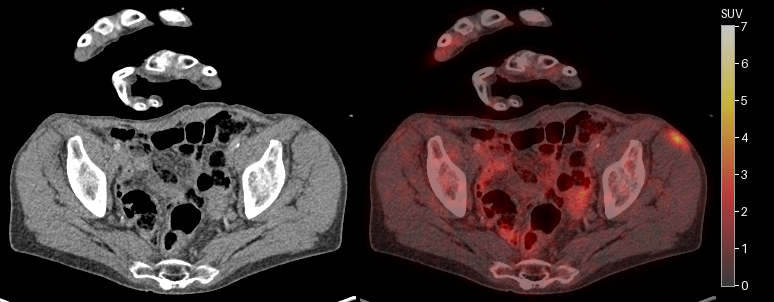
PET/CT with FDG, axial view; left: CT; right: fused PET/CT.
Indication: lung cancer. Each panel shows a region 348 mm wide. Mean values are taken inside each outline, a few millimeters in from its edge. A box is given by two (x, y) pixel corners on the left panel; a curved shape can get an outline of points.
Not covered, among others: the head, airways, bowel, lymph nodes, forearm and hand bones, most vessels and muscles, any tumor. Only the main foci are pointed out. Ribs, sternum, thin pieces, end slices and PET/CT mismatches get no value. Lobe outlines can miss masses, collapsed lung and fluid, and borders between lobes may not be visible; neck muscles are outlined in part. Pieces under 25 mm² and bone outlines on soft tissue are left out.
Pelvis.
The left external iliac artery is at (231, 137)-(240, 148). The right external iliac artery is at (114, 141)-(120, 149). Left external iliac vein: (226, 146)-(234, 165). Right external iliac vein at (118, 150)-(127, 165). Left gluteus maximus outline (306, 221) (327, 221) (310, 245) (283, 249) (224, 273) (223, 267) (234, 255) (265, 233): SUVmean 0.6. Right gluteus maximus outline (27, 210) (73, 227) (119, 255) (128, 264) (131, 276) (123, 276) (99, 260) (44, 243) (27, 225): SUVmean 0.6. The left gluteus medius is at (266, 140)-(336, 226), SUVmean 0.8. Right gluteus medius, (18, 141)-(62, 219), SUVmean 0.8. Left gluteus minimus outline (295, 140) (304, 141) (304, 179) (296, 194) (282, 208) (269, 212) (288, 182): SUVmean 0.8. The right gluteus minimus is at outline (49, 135) (53, 135) (59, 144) (57, 159) (63, 179) (83, 209) (61, 200) (44, 171) (43, 146), SUVmean 0.9. Left iliopsoas, (234, 120)-(291, 166), SUVmean 0.8. Right iliopsoas outline (63, 123) (77, 124) (107, 143) (116, 160) (113, 169) (104, 172) (98, 168) (83, 141) (61, 129): SUVmean 1.0. The left ilium is at (243, 140)-(285, 217), SUVmean 1.2. The right ilium is at (67, 137)-(105, 216), SUVmean 1.3. Sacrum, (131, 260)-(217, 288), SUVmean 0.9.